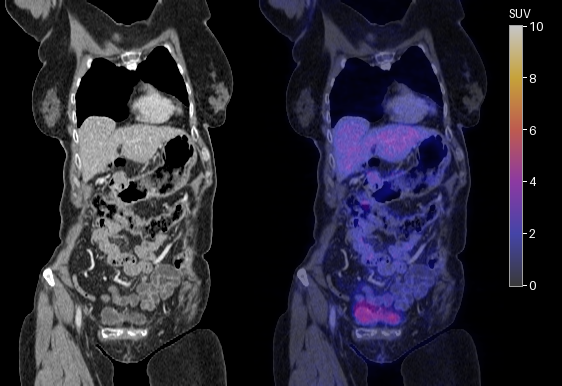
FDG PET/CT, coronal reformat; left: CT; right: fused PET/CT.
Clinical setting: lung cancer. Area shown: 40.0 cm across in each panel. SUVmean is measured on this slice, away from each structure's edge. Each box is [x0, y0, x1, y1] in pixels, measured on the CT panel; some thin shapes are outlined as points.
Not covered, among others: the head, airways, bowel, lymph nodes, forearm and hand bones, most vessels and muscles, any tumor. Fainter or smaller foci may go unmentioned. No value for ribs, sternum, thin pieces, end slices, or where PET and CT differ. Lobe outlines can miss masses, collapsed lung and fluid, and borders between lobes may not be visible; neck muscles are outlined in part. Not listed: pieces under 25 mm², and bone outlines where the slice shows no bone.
The plane lies in the front part of the trunk.
The urinary bladder is at [101, 307, 145, 325], peak SUV 4.5 in this picture. Liver [78, 116, 180, 181]: SUVmean 2.5. Right middle lobe, [76, 84, 131, 125], SUVmean 0.5, well below the liver. The left upper lobe is at [137, 47, 188, 104], SUVmean 0.4, well below the liver. Right upper lobe, [81, 60, 137, 87], SUVmean 0.4, well below the liver. Stomach [137, 131, 196, 199]: SUVmean 1.2, below the liver. Myocardium at [174, 107, 181, 111]. Right ventricle [133, 86, 173, 123]: SUVmean 1.4, below the liver. Right external iliac or femoral artery: [75, 307, 80, 327]. Right iliopsoas, [56, 285, 73, 321], SUVmean 0.7. The left pubic body is at [128, 330, 137, 334]. Left pubic bone near the pubic tubercle at [141, 330, 145, 334]. Right pubic bone near the pubic tubercle at [101, 328, 121, 336]. Right ilium: [43, 268, 53, 286]. Sternum at [122, 51, 138, 68]. Right ribs at [87, 60, 91, 66] and [76, 79, 80, 85] and [71, 94, 74, 102] and [73, 112, 75, 121] and [73, 129, 77, 141] and [76, 156, 80, 166]. Left ribs at [164, 45, 169, 51] and [177, 66, 181, 74] and [186, 84, 190, 93] and [189, 103, 192, 115] and [191, 127, 197, 138].
Increased uptake in or close to the urinary bladder lies at [102, 309, 106, 314], [107, 307, 115, 319] and [134, 315, 140, 319]; brightest of these: peak SUV 4.5 in this picture.